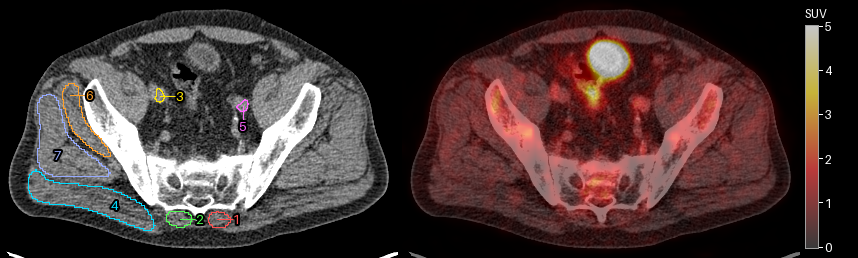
FDG PET/CT, axial view; left: CT; right: fused PET/CT.
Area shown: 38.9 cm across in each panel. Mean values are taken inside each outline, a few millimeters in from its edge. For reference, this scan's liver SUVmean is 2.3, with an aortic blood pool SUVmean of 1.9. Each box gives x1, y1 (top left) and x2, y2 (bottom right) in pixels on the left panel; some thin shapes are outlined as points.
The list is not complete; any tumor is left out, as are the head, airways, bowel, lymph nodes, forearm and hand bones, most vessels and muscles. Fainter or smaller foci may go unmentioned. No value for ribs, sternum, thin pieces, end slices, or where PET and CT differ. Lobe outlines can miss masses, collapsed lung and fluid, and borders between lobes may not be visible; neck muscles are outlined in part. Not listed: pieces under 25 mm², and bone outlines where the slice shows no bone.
Pelvic level.
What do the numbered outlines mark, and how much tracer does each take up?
1: left deep back muscles, SUVmean 0.7
2: right deep back muscles, SUVmean 0.7
3: right iliac vein
4: right gluteus maximus, SUVmean 0.5
5: left iliac vein
6: right gluteus minimus, SUVmean 0.8
7: right gluteus medius, SUVmean 0.7
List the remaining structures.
Urinary bladder: x1=191 y1=46 x2=217 y2=69; peak above SUV 5, the top of the scale
Left iliac artery: x1=233 y1=97 x2=243 y2=106
Right iliac artery: x1=151 y1=83 x2=155 y2=97
Left gluteus maximus: outline 351,185 362,185 364,191 350,201 283,214 258,225 248,224 252,215 285,195; SUVmean 0.5
Left gluteus medius: x1=280 y1=97 x2=364 y2=185; SUVmean 0.7
Left gluteus minimus: outline 329,89 341,91 344,101 318,141 302,151 294,150 316,125 323,95; SUVmean 0.9
Left iliopsoas: x1=252 y1=62 x2=318 y2=122; SUVmean 0.8
Right iliopsoas: x1=80 y1=60 x2=145 y2=117; SUVmean 0.8
Left ilium: outline 305,83 319,89 315,122 290,149 261,196 250,207 245,207 245,185 251,171 251,157 262,142 263,132 288,111; SUVmean 1.1
Right ilium: outline 92,80 101,85 111,105 135,126 150,179 150,202 140,196 119,160 89,124 83,92; SUVmean 1.4
Sacrum: x1=148 y1=155 x2=251 y2=222; SUVmean 1.1
There is also increased uptake at x1=186 y1=88 x2=193 y2=97 (peak SUV 4.8 in this picture).